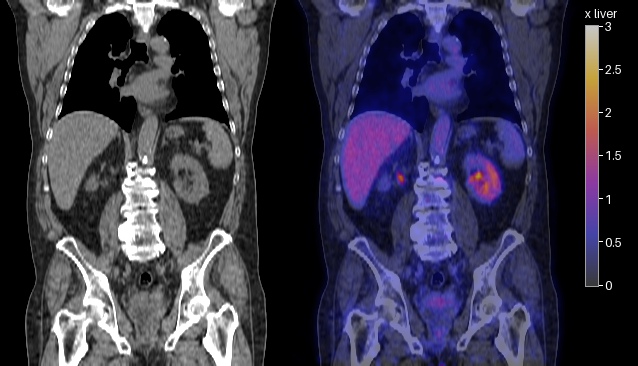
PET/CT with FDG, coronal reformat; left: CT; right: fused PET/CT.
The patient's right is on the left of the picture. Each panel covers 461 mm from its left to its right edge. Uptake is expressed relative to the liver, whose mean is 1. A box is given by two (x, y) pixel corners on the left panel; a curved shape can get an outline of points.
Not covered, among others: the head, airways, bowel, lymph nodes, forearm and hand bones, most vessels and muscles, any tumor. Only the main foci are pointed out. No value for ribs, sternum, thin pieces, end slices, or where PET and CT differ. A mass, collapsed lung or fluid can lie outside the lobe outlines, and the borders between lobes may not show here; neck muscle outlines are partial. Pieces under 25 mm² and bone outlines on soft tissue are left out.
The plane lies in the middle of the trunk.
The left adrenal gland is at (161, 138)-(166, 146). The right adrenal gland is at (117, 131)-(119, 137). Left kidney, (170, 156)-(208, 202), mean uptake 1.2 times the liver's. Right kidney: (86, 178)-(96, 190). Liver (48, 113)-(118, 209): mean uptake on this slice 1.1 times the whole liver's mean. Left lower lobe, outline (179, 100) (184, 106) (202, 106) (203, 109) (215, 109) (216, 106) (221, 106) (222, 109) (223, 106) (229, 124) (226, 124) (225, 121) (219, 121) (218, 118) (212, 118) (211, 115) (181, 115) (180, 118) (168, 118) (167, 121) (166, 116) (171, 116) (172, 113) (176, 112), mean uptake 0.2 times the liver's. The right lower lobe is at (59, 81)-(136, 130), mean uptake 0.4 times the liver's. Right middle lobe at (100, 78)-(108, 80). Left upper lobe (157, 9)-(222, 108): mean uptake 0.2 times the liver's. The right upper lobe is at (70, 13)-(130, 80), mean uptake 0.2 times the liver's. Pancreas: (193, 147)-(202, 155). The spleen is at (197, 116)-(232, 168), mean uptake 0.6 times the liver's. Stomach (166, 125)-(184, 137): mean uptake 0.5 times the liver's. The left atrium is at (129, 75)-(161, 102), mean uptake 0.7 times the liver's. The aorta is at (138, 116)-(157, 162) and (150, 38)-(167, 49), mean uptake 0.8 times the liver's. The right iliac artery is at (115, 269)-(117, 274). Portal and splenic vein: (193, 141)-(206, 146). The pulmonary artery is at (155, 56)-(172, 68) and (113, 72)-(118, 77), mean uptake 0.6 times the liver's. Left gluteus medius, (215, 244)-(245, 299), mean uptake 0.2 times the liver's. Right gluteus medius (45, 253)-(70, 312): mean uptake 0.3 times the liver's. Left gluteus minimus (203, 260)-(219, 302): mean uptake 0.3 times the liver's. The right gluteus minimus is at (64, 260)-(85, 309), mean uptake 0.3 times the liver's. Left iliopsoas outline (162, 181) (178, 203) (184, 228) (182, 252) (184, 253) (188, 247) (200, 244) (201, 241) (208, 238) (208, 246) (202, 256) (198, 256) (190, 265) (180, 265) (178, 253) (171, 246) (168, 246) (165, 240) (160, 218): mean uptake 0.2 times the liver's. Right iliopsoas, (79, 194)-(119, 274), mean uptake 0.3 times the liver's. Left ilium, acetabulum and ischium outline (216, 228) (219, 228) (220, 231) (225, 231) (226, 235) (230, 235) (231, 240) (225, 246) (221, 246) (220, 249) (216, 250) (214, 256) (208, 260) (203, 269) (202, 287) (205, 296) (208, 297) (207, 306) (199, 307) (197, 312) (200, 315) (197, 321) (192, 321) (188, 327) (184, 328) (172, 349) (165, 349) (166, 338) (176, 331) (183, 269) (203, 256) (205, 250) (208, 249) (210, 238): mean uptake 0.3 times the liver's. Right ilium, acetabulum and ischium, outline (62, 238) (72, 238) (85, 262) (93, 266) (94, 269) (98, 269) (107, 278) (108, 290) (114, 303) (117, 334) (120, 338) (125, 338) (126, 343) (129, 344) (130, 352) (119, 352) (109, 332) (106, 331) (105, 327) (101, 327) (99, 322) (101, 321) (102, 313) (98, 307) (85, 306) (86, 285) (84, 275) (71, 256) (67, 256) (63, 249) (57, 249) (57, 241) (61, 241), mean uptake 0.4 times the liver's. Sacrum (126, 247)-(160, 259): mean uptake 0.5 times the liver's. The left femur is at (192, 300)-(237, 365), mean uptake 0.2 times the liver's. Right femur (53, 303)-(102, 365): mean uptake 0.3 times the liver's. Left humerus, (218, 0)-(244, 12), mean uptake 0.2 times the liver's. Right humerus (47, 0)-(73, 15): mean uptake 0.2 times the liver's. The left scapula is at (220, 9)-(232, 15). The vertebrae (parts of 7 levels) are at (128, 0)-(131, 2) and (132, 0)-(164, 18) and (138, 19)-(152, 27) and (128, 169)-(131, 174) and (148, 169)-(154, 171) and (126, 175)-(149, 187) and (122, 188)-(156, 209) and (123, 210)-(157, 227) and (123, 228)-(161, 246), mean uptake 0.6 times the liver's. Right ribs: (106, 3)-(129, 12) and (86, 22)-(94, 30) and (79, 34)-(84, 43) and (72, 47)-(77, 55) and (68, 59)-(72, 65) and (65, 72)-(69, 80) and (61, 88)-(66, 96) and (56, 106)-(61, 118) and (47, 128)-(51, 137) and (43, 156)-(46, 162) and (45, 188)-(48, 190). The left ribs are at (163, 0)-(177, 5) and (190, 13)-(199, 18) and (203, 25)-(209, 33) and (209, 41)-(214, 49) and (211, 53)-(216, 58) and (214, 66)-(219, 74) and (218, 81)-(224, 90) and (223, 100)-(228, 108) and (230, 122)-(234, 130) and (236, 147)-(239, 155) and (233, 175)-(238, 180).
On PET there is increased uptake at (183, 172)-(188, 177), in or next to the left kidney (peak uptake 2.5 times the liver's mean).